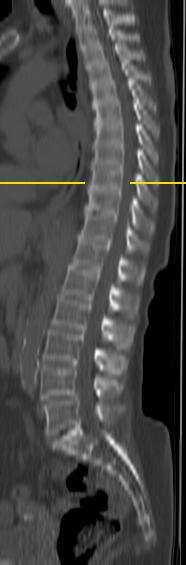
The yellow line on this side view shows where the following axial slice lies.
The line crosses the T9 vertebral body.
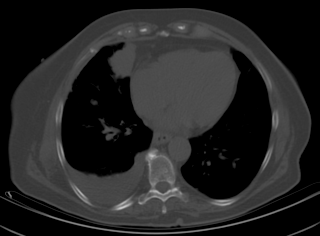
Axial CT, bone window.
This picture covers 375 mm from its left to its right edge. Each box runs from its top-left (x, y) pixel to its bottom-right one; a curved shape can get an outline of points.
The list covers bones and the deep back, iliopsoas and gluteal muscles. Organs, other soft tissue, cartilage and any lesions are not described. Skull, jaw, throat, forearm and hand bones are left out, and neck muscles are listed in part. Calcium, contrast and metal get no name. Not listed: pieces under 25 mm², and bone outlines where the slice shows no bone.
| Structure | Location |
|---|---|
| T9 | (138, 154) to (187, 204) |
| left rib 6 | (257, 63) to (271, 90) |
| left rib 7 | (272, 110) to (277, 130) |
| left rib 8 | (261, 147) to (272, 171) |
| left rib 9 | (210, 199) to (235, 205) |
| right rib 6 | (56, 101) to (62, 125) |
| right rib 7 | (56, 140) to (64, 166) |
| right rib 8 | (70, 183) to (91, 205) |
| right rib 9 | (113, 197) to (132, 209) |
| left paraspinal muscles | (168, 200) to (202, 212) |
| right paraspinal muscles | (129, 200) to (159, 214) |